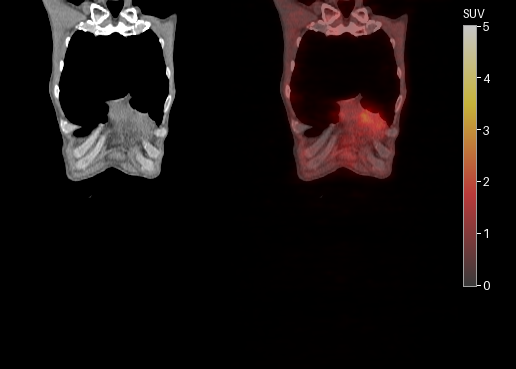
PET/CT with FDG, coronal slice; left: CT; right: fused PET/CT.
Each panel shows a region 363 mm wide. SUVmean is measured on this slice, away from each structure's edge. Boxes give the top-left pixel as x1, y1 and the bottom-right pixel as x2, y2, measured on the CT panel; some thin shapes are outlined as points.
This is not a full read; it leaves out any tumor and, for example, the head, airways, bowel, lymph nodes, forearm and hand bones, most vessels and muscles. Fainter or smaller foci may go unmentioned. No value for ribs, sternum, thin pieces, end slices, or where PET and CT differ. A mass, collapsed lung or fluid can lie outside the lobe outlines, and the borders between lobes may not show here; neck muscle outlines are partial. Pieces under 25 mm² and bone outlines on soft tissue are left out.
The plane lies in the front part of the trunk.
Structures:
Middle lobe of the right lung: outline 65,79 70,91 72,92 73,90 73,93 79,97 84,93 85,82 86,98 89,101 102,101 103,97 113,96 113,98 106,99 105,113 100,121 92,121 87,126 87,122 91,122 93,116 96,115 99,108 98,104 88,104 87,106 83,104 82,111 88,114 88,117 84,121 73,119 67,107 63,106 60,96 60,84 64,86 and x1=69 y1=77 x2=73 y2=83; mean SUV 0.3
Upper lobe of the left lung: outline 158,49 159,49 159,51 160,52 160,55 159,56 159,61 158,62 158,65 157,66 157,76 158,77 159,75 161,75 161,78 163,81 163,85 161,85 161,84 159,83 158,85 156,86 154,91 156,92 157,90 158,90 159,92 163,92 164,90 166,89 166,88 166,98 163,104 161,105 161,115 160,116 159,123 156,123 156,122 154,121 153,118 151,117 151,114 152,114 153,112 152,111 148,111 147,110 144,110 146,106 146,103 148,103 149,102 150,100 150,97 151,96 151,84 149,81 146,81 148,78 148,75 147,74 145,74 144,76 142,77 141,80 139,81 137,81 136,83 135,83 135,82 137,81 139,81 140,79 142,78 143,75 145,74 146,72 146,69 148,66 148,64 150,60 150,63 151,64 153,64 154,62 156,61 156,58 157,57 157,52 158,51 and x1=132 y1=96 x2=137 y2=108 and x1=128 y1=43 x2=141 y2=51 and x1=130 y1=75 x2=133 y2=85 and x1=143 y1=36 x2=147 y2=40; mean SUV 0.3
Upper lobe of the right lung: x1=74 y1=66 x2=89 y2=83 and x1=113 y1=90 x2=121 y2=96 and x1=70 y1=49 x2=74 y2=51
Right ventricle: x1=111 y1=97 x2=142 y2=124
Left clavicle: x1=121 y1=7 x2=136 y2=23; mean SUV 0.8
Right clavicle: x1=90 y1=4 x2=108 y2=23; mean SUV 0.9
Sternum: x1=96 y1=21 x2=133 y2=35
Right ribs: x1=76 y1=22 x2=82 y2=29 and x1=66 y1=37 x2=69 y2=46 and x1=59 y1=62 x2=62 y2=70 and x1=54 y1=86 x2=58 y2=96 and x1=60 y1=122 x2=66 y2=126
Left ribs: x1=159 y1=39 x2=163 y2=46 and x1=167 y1=67 x2=169 y2=78 and x1=165 y1=96 x2=170 y2=110